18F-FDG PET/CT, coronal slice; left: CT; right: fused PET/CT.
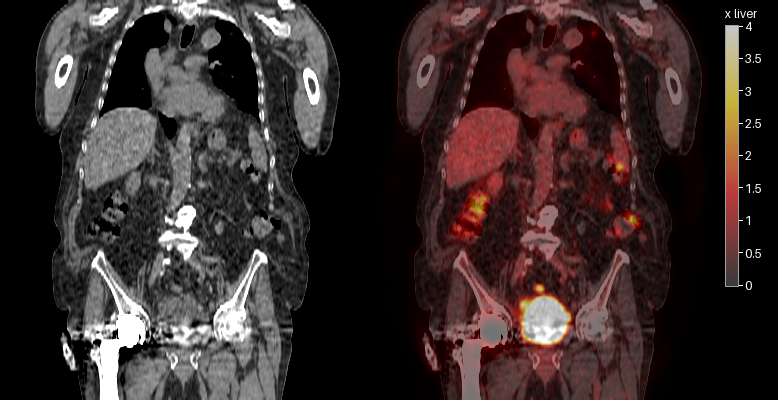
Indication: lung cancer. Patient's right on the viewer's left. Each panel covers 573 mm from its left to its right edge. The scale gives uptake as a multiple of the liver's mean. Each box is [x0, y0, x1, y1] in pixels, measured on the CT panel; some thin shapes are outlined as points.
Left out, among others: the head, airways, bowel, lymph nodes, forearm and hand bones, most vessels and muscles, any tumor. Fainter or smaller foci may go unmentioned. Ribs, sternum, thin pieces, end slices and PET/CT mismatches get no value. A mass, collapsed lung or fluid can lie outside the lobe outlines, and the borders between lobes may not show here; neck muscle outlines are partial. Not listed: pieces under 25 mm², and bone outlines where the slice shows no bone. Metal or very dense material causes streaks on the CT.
The plane lies in the middle of the trunk.
| Structure | Location | Uptake |
|---|---|---|
| left adrenal gland | [197, 150, 210, 171] | - |
| right adrenal gland | outline 153,141 153,146 155,147 156,152 159,153 159,155 158,158 156,155 153,156 152,165 152,162 149,161 148,156 151,152 | - |
| urinary bladder | [165, 303, 207, 343] | peak above 4 times the liver's mean, the top of the scale |
| right kidney | [124, 172, 140, 196] | - |
| liver | [84, 109, 156, 190] | here 1.0 times the whole liver's mean |
| left lower lobe | [253, 112, 255, 115] | - |
| right lower lobe | outline 116,100 139,100 140,103 150,100 150,105 147,108 141,108 140,105 113,105 112,108 102,111 100,115 104,103 115,103 and [160, 112, 175, 136] | - |
| right middle lobe | [104, 78, 150, 102] | mean uptake 0.3 times the liver's |
| left upper lobe | [209, 22, 258, 115] | mean uptake 0.2 times the liver's |
| right upper lobe | [111, 12, 167, 80] | mean uptake 0.3 times the liver's |
| pancreas | [223, 153, 238, 168] | - |
| spleen | [247, 128, 266, 171] | mean uptake 0.8 times the liver's outside the focus |
| stomach | [207, 128, 226, 149] | mean uptake 0.9 times the liver's |
| myocardium | [201, 94, 224, 121] | - |
| left atrium | [165, 81, 207, 111] | mean uptake 0.8 times the liver's |
| right atrium | [163, 106, 170, 111] | - |
| left ventricle | [204, 100, 208, 108] | - |
| aorta | [171, 125, 190, 208] and [201, 28, 219, 46] and [168, 53, 172, 58] | mean uptake 0.8 times the liver's |
| left iliac artery | [201, 256, 214, 261] | - |
| left iliac vein | [188, 256, 201, 271] | - |
| left external iliac vein | [209, 303, 214, 308] | - |
| right iliac vein | [149, 250, 163, 286] | - |
| inferior vena cava | [168, 109, 173, 118] | - |
| pulmonary artery | [184, 56, 203, 68] and [168, 69, 185, 80] | mean uptake 0.7 times the liver's |
| left gluteus medius | [256, 266, 271, 315] | mean uptake 0.2 times the liver's |
| right gluteus medius | [84, 275, 101, 324] | mean uptake 0.3 times the liver's |
| left gluteus minimus | [247, 278, 260, 321] | - |
| right gluteus minimus | [102, 278, 113, 321] | mean uptake 0.4 times the liver's |
| left iliopsoas | outline 248,259 250,261 246,277 243,278 231,299 220,305 218,302 216,269 221,272 225,283 230,284 231,281 235,281 239,277 and [239, 334, 252, 365] | mean uptake 0.3 times the liver's |
| right iliopsoas | [111, 272, 142, 305] | mean uptake 0.5 times the liver's |
| left ilium and acetabulum | outline 255,250 260,250 261,253 264,253 266,261 261,261 253,272 244,300 245,318 231,318 222,328 222,336 214,336 212,333 214,327 213,319 217,309 220,306 224,306 225,303 229,303 236,291 239,290 240,284 247,277 | mean uptake 0.4 times the liver's |
| left pubic bone | [190, 353, 200, 368] | - |
| right hip bone | outline 99,250 103,253 108,274 112,280 120,287 125,296 136,306 140,306 145,315 148,316 149,327 142,343 140,343 140,333 135,333 131,327 119,327 116,324 119,309 111,287 103,275 96,268 92,268 93,259 | mean uptake 0.6 times the liver's |
| right pubic bone | [167, 353, 177, 368] | - |
| left femur | [222, 316, 246, 343] | mean uptake 0.2 times the liver's |
| right femur | [99, 322, 139, 399] and [92, 350, 93, 355] | mean uptake 0.2 times the liver's |
| left humerus | [304, 69, 319, 105] | mean uptake 0.2 times the liver's |
| right humerus | [55, 56, 71, 86] | mean uptake 0.3 times the liver's |
| left scapula | [261, 16, 290, 36] and [278, 0, 293, 8] | mean uptake 0.5 times the liver's |
| right scapula | [90, 6, 117, 24] | mean uptake 0.4 times the liver's |
| vertebrae (parts of four levels) | [180, 0, 208, 8] and [180, 6, 197, 18] and [170, 234, 190, 236] and [177, 244, 195, 258] | - |
| right ribs | [145, 6, 162, 15] and [125, 22, 132, 27] and [115, 41, 121, 49] and [110, 56, 115, 65] and [105, 69, 110, 77] and [102, 84, 107, 90] and [99, 100, 102, 108] and [92, 119, 95, 127] and [82, 141, 85, 152] and [80, 169, 82, 177] | - |
| left ribs | [215, 12, 235, 24] and [244, 34, 252, 43] and [252, 53, 257, 61] and [257, 69, 260, 74] and [258, 81, 263, 86] and [258, 94, 262, 102] and [260, 109, 263, 121] and [264, 128, 268, 140] and [270, 156, 274, 168] and [269, 184, 272, 190] | - |
Increased uptake in or close to the urinary bladder lies at [157, 297, 208, 343]; peak above 4 times the liver's mean, the top of the scale.
Focal uptake at the edge of the spleen, at [254, 162, 260, 171]: peak uptake 3.0 times the liver's mean.
Further areas of uptake in the abdomen or pelvis: [108, 194, 124, 215], [266, 216, 275, 224] and [174, 284, 181, 290]; brightest of these: peak uptake 3.5 times the liver's mean.